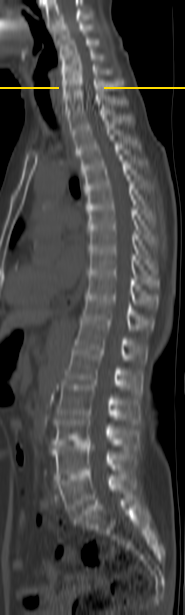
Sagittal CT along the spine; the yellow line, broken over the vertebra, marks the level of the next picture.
The line runs through the body of C7.
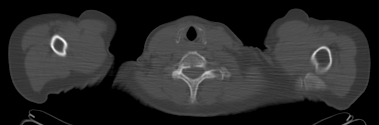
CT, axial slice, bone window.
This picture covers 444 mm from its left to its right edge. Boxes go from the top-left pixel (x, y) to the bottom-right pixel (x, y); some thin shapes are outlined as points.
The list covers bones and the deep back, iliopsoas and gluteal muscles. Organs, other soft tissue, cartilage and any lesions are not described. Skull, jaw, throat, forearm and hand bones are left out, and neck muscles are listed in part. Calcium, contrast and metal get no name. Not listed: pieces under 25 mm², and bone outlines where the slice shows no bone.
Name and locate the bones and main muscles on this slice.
[{"structure": "C7", "location": "outline (193, 51) (207, 62) (204, 67) (183, 68) (181, 72) (191, 79) (207, 71) (212, 77) (204, 78) (197, 85) (195, 102) (192, 103) (189, 100) (191, 91) (188, 84) (181, 78) (174, 78) (165, 68) (178, 63) (184, 55)"}, {"structure": "part of T1", "location": "(208, 69) to (223, 79)"}, {"structure": "left humerus", "location": "(311, 45) to (331, 72)"}, {"structure": "right humerus", "location": "(50, 34) to (67, 56)"}, {"structure": "left scapula", "location": "(305, 73) to (321, 85)"}, {"structure": "left paraspinal muscles", "location": "(199, 82) to (219, 101)"}, {"structure": "right paraspinal muscles", "location": "(164, 80) to (186, 99)"}]